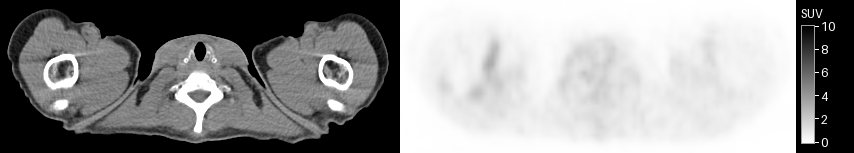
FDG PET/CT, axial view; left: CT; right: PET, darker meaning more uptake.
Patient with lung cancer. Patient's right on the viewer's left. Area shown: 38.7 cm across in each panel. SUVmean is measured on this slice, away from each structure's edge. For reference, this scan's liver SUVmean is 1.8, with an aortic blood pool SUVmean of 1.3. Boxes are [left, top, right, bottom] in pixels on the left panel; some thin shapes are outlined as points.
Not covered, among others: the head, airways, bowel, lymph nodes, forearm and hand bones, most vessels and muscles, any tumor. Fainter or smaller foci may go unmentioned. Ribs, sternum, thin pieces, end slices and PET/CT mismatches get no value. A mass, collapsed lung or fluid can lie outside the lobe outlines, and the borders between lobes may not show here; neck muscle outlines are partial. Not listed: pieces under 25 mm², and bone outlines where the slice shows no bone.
Lower neck.
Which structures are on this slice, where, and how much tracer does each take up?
Left paraspinal muscles (part) [206, 106, 230, 128]: mean SUV 0.9. The right paraspinal muscles (part) are at [165, 104, 193, 126], mean SUV 1.1. Left humerus [319, 54, 353, 90]: mean SUV 0.5. The right humerus is at [43, 54, 77, 89], mean SUV 0.5. Left scapula: [328, 100, 344, 110]. Right scapula at [51, 100, 67, 109]. Cervical vertebra outline 191,73 207,75 217,87 230,89 223,91 221,99 211,103 202,113 199,131 194,129 196,110 177,99 176,93 169,89 173,86 181,89 180,83: mean SUV 1.4.
Focal uptake in the right arm or shoulder, at [85, 47, 96, 72]: SUV up to 3.2 here.